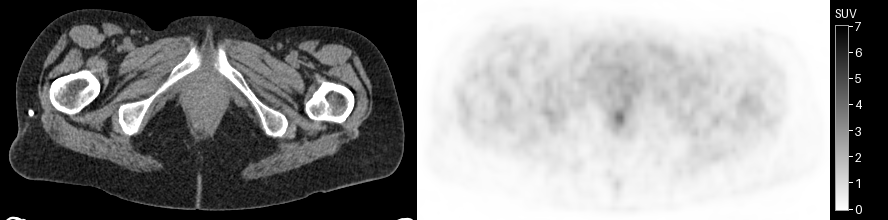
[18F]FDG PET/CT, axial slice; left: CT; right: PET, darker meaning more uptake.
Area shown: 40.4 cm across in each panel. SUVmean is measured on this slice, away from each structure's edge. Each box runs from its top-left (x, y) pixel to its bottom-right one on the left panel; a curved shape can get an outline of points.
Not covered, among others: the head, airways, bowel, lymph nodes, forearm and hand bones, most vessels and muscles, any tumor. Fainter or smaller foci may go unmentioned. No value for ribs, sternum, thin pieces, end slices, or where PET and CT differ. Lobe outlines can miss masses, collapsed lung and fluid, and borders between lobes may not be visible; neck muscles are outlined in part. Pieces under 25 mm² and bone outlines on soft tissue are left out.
Pelvic level.
| Structure | Location | Uptake |
|---|---|---|
| left gluteus maximus | (248, 133) to (347, 178) | mean SUV 0.9 |
| right gluteus maximus | (44, 116) to (157, 170) | mean SUV 0.8 |
| right iliopsoas muscle | (89, 57) to (103, 73) | - |
| left ischiopubic ramus and ischium | outline (218, 49) (223, 50) (228, 63) (243, 76) (255, 97) (286, 118) (288, 126) (280, 137) (265, 132) (258, 111) (249, 99) (215, 66) | mean SUV 1.4 |
| right ischiopubic ramus and ischium | outline (192, 49) (198, 53) (197, 66) (159, 92) (143, 113) (134, 134) (126, 134) (120, 124) (120, 107) (145, 101) (154, 95) | mean SUV 1.6 |
| left femur | (306, 82) to (353, 122) | mean SUV 1.3 |
| right femur | (49, 71) to (99, 114) | mean SUV 1.0 |